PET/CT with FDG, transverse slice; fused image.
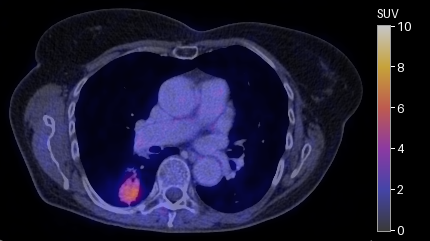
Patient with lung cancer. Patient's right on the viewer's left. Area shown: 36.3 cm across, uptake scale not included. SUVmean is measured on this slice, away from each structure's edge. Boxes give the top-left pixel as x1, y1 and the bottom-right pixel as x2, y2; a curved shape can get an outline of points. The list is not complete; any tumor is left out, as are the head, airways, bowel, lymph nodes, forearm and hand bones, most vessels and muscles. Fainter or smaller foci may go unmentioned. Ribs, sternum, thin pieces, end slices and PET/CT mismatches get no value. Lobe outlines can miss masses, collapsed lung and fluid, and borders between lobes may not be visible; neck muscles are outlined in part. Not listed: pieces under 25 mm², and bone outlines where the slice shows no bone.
The slice passes through the chest.
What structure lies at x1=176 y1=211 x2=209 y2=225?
Left deep back muscles, SUVmean 1.4.
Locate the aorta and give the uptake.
At x1=158 y1=77 x2=194 y2=115 and x1=193 y1=157 x2=220 y2=185; SUVmean 1.9.
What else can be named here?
Pulmonary artery: outline 210,79 223,80 228,88 222,110 211,121 198,125 186,138 172,144 146,144 143,141 141,134 150,126 192,119 198,110 198,88; SUVmean 2.0
Right scapula: outline 45,115 51,117 54,121 54,131 49,143 51,152 67,179 67,188 64,187 63,176 58,171 47,146 51,129 44,122 43,117
Right ribs: x1=73 y1=79 x2=86 y2=95 and x1=69 y1=103 x2=74 y2=116 and x1=69 y1=122 x2=74 y2=135 and x1=72 y1=140 x2=78 y2=159 and outline 83,177 107,205 115,208 135,208 149,198 155,184 157,191 141,210 131,213 113,212 90,198
Left upper lobe: x1=193 y1=46 x2=288 y2=172; SUVmean 0.6
Vertebrae (parts of two levels): x1=141 y1=157 x2=200 y2=213 and x1=169 y1=213 x2=175 y2=225; SUVmean 1.7
Sternum: x1=173 y1=46 x2=197 y2=58
Right deep back muscles: x1=141 y1=209 x2=166 y2=224; SUVmean 1.9
Right upper lobe: x1=75 y1=52 x2=194 y2=162; SUVmean 0.5
Left ribs: x1=249 y1=46 x2=274 y2=67 and x1=284 y1=83 x2=292 y2=99 and x1=287 y1=109 x2=294 y2=122 and x1=286 y1=134 x2=291 y2=148 and x1=272 y1=160 x2=283 y2=185 and x1=190 y1=189 x2=196 y2=202
Left scapula: x1=292 y1=144 x2=310 y2=176
Right lower lobe: x1=84 y1=148 x2=137 y2=190 and x1=141 y1=163 x2=159 y2=183; SUVmean 0.7
Left lower lobe: x1=196 y1=162 x2=274 y2=212; SUVmean 0.8
Focal uptake in the chest, right of the midline, next to a right rib, at x1=120 y1=179 x2=140 y2=203: peak SUV 6.1 in this picture.